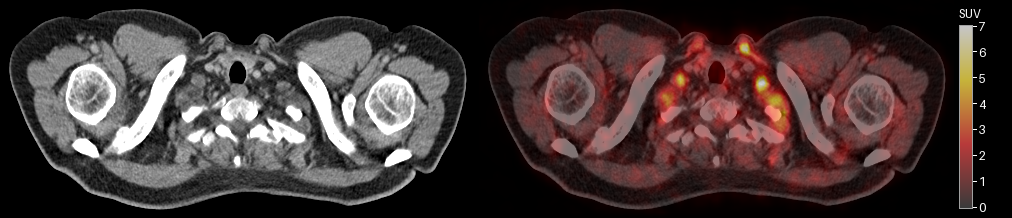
FDG PET/CT, transverse slice; left: CT; right: fused PET/CT.
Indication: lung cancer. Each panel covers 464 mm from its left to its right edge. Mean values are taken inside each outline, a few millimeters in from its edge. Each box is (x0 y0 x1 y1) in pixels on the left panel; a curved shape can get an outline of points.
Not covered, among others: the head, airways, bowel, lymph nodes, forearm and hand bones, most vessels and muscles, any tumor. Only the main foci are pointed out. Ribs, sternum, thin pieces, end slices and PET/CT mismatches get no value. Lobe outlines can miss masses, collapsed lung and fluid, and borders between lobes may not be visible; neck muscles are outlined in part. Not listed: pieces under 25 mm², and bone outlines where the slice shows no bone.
The slice passes through the thoracic inlet.
The left thyroid lobe is at (237 55 255 73). The right thyroid lobe is at (218 56 236 68). Left deep back muscles (246 139 279 166): SUVmean 1.0. The right deep back muscles are at (203 137 233 163), SUVmean 0.7. Left clavicle, outline 299,62 310,67 321,81 334,120 352,141 354,151 347,153 329,137 318,108 299,77, SUVmean 0.5. Right clavicle outline 180,55 185,56 185,63 167,91 148,132 128,149 120,152 108,149 117,131 130,127 137,120 164,67: SUVmean 0.7. The left humerus is at (365 75 415 134), SUVmean 0.6. Right humerus (66 64 115 124): SUVmean 0.5. The left scapula is at (342 95 356 133) and (385 149 410 166), SUVmean 0.6. Right scapula (73 138 97 157): SUVmean 0.5. Vertebrae (parts of two levels) (221 98 257 120) and (253 126 280 143) and (217 130 237 141) and (249 130 259 137) and (203 133 212 143) and (233 156 240 166): SUVmean 1.4. The right ribs are at (183 108 201 121) and (189 130 204 140). The left ribs are at (286 106 301 119) and (267 119 304 141).
There is a focus of increased uptake in the lower neck, left of the midline (peak above SUV 7, the top of the scale), at (277 75 289 93). There is a focus of increased uptake in the lower neck, left of the midline (peak SUV 6.9 in this picture), at (260 43 271 55). There is a focus of increased uptake in the lower neck, right of the midline (peak SUV 5.8 in this picture), at (197 73 205 85). There is a focus of increased uptake in the lower neck, left of the midline, next to a left rib (peak SUV 5.2 in this picture), at (287 94 307 128). Focal uptake in the lower neck, right of the midline, at (183 94 192 105): peak SUV 4.0 in this picture.